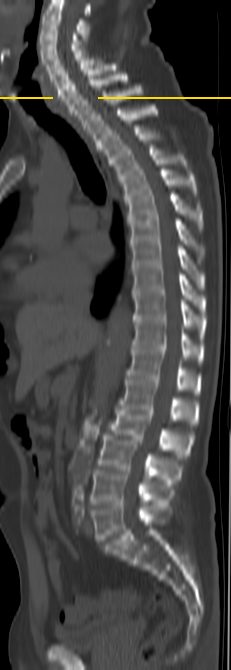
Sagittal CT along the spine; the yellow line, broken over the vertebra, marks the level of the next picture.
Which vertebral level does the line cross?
The line crosses the C7 vertebral body.
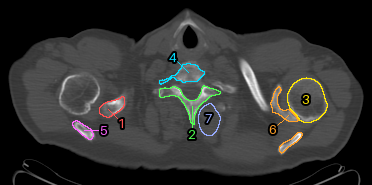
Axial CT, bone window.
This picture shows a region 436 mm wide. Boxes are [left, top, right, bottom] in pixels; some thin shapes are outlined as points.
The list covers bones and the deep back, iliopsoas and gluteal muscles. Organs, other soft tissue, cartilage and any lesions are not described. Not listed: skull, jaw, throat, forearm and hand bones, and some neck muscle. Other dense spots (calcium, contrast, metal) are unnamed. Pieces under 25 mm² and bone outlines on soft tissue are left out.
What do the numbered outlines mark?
1: right clavicle
2: T1 vertebra
3: left humerus
4: C7 vertebra
5: right scapula
6: left scapula
7: left deep back muscles
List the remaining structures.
Part of T2: [217, 104, 224, 110]
Left 1st rib: [211, 80, 237, 92]
Right 1st rib: [153, 88, 161, 93]
Left clavicle: outline 242,61 251,69 263,97 270,105 271,112 262,110 256,102 242,71
Right humerus: [59, 73, 99, 114]
Right deep back muscles: [160, 99, 184, 131]